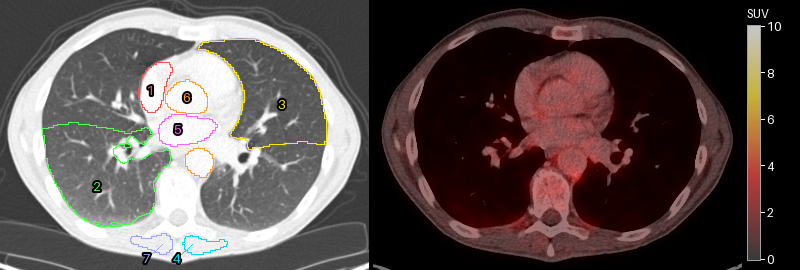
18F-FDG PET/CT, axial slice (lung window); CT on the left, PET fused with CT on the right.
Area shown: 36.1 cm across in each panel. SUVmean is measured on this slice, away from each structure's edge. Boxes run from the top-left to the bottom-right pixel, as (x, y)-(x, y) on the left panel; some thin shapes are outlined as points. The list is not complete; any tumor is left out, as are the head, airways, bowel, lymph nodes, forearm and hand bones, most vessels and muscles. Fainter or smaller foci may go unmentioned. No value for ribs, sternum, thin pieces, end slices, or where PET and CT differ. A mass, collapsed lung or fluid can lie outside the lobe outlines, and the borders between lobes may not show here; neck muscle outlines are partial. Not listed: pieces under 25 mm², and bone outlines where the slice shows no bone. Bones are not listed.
Chest.
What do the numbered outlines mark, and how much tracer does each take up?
1: right atrium, SUVmean 1.7
2: right lower lobe, SUVmean 0.8
3: left upper lobe, SUVmean 0.5
4: left deep back muscles, SUVmean 1.0
5: left atrium, SUVmean 1.9
6: aorta, SUVmean 2.1
7: right deep back muscles, SUVmean 1.3
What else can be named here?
Left lower lobe: (201, 142)-(324, 230); SUVmean 0.6
Right middle lobe: (42, 31)-(173, 132); SUVmean 0.5
Right upper lobe: (114, 28)-(193, 55)
Right ventricle: (190, 53)-(235, 92); SUVmean 1.8